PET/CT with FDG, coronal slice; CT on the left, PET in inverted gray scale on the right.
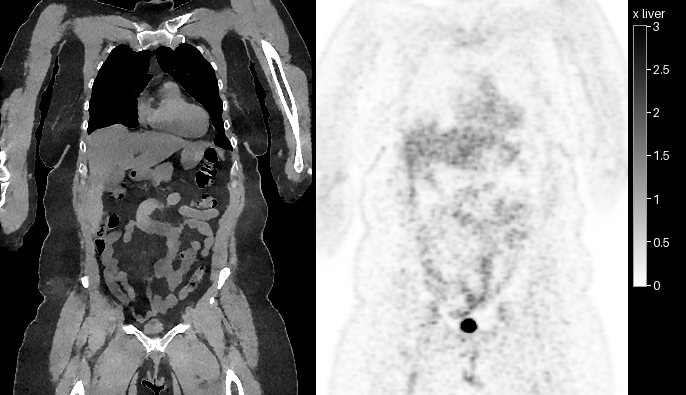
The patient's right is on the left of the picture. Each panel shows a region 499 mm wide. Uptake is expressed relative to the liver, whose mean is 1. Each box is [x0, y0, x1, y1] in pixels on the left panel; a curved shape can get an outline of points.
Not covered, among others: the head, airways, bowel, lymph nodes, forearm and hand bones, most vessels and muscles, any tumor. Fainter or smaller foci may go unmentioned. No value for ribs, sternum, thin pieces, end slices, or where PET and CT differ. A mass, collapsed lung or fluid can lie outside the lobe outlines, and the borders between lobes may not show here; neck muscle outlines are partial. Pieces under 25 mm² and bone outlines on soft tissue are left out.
The plane lies in the front part of the trunk.
Urinary bladder [143, 319, 163, 333]: peak over 3 x liver, where the scale ends. The gallbladder is at [104, 166, 123, 190], mean uptake 0.6 times the liver's. Liver outline 113,124 125,126 129,132 153,131 158,134 171,134 191,141 193,144 180,146 146,168 113,166 106,175 101,191 102,211 100,219 95,229 91,230 87,215 87,195 91,186 87,137 93,130: here 1.0 times the whole liver's mean. The left lower lobe is at [214, 127, 230, 146]. Right middle lobe, [87, 85, 141, 131], mean uptake 0.2 times the liver's. Left upper lobe, [156, 44, 223, 129], mean uptake 0.2 times the liver's. Right upper lobe, [91, 44, 151, 91], mean uptake 0.1 times the liver's. Pancreas, [152, 161, 172, 183], mean uptake 0.5 times the liver's. Stomach, [180, 145, 203, 168] and [138, 167, 153, 178], mean uptake 0.7 times the liver's. Myocardium [179, 102, 209, 135]: mean uptake 0.7 times the liver's. Right atrium [136, 94, 149, 120]: mean uptake 0.5 times the liver's. Left ventricle [188, 110, 204, 133]: mean uptake 0.8 times the liver's. Right ventricle, [148, 84, 189, 136], mean uptake 0.7 times the liver's. Left external iliac or femoral artery: [185, 306, 191, 311]. Right external iliac or femoral artery at [116, 305, 121, 311]. The left external iliac or femoral vein is at [183, 312, 189, 323]. Right external iliac or femoral vein: [117, 311, 123, 323]. Pulmonary artery: [165, 80, 176, 85]. Left gluteus medius at [230, 292, 242, 310]. Left gluteus minimus: [221, 295, 226, 305] and [225, 279, 229, 286]. Left iliopsoas, [191, 277, 223, 355], mean uptake 0.3 times the liver's. Right iliopsoas, [87, 289, 115, 351], mean uptake 0.3 times the liver's. Left pubic bone, outline 179,324 187,326 184,330 177,331 168,340 164,350 158,350 156,348 157,339, mean uptake 0.6 times the liver's. Left ilium [218, 267, 229, 288] and [210, 297, 213, 301]: mean uptake 0.3 times the liver's. The right pubic bone is at outline 124,325 134,326 135,329 153,340 153,349 147,350 137,335 122,328, mean uptake 0.5 times the liver's. Right ilium: [81, 276, 87, 286]. Left clavicle, [166, 12, 191, 31], mean uptake 0.3 times the liver's. The right clavicle is at [136, 25, 143, 30]. Left femur [225, 367, 243, 394]: mean uptake 0.3 times the liver's. Right femur, [69, 379, 83, 394], mean uptake 0.2 times the liver's. The left humerus is at outline 263,37 277,51 277,56 280,59 282,70 295,102 296,118 298,119 298,141 302,160 301,170 297,170 295,166 297,137 283,106 281,96 278,94 269,61 264,53, mean uptake 0.2 times the liver's. Right humerus, [0, 149, 8, 180], mean uptake 0.2 times the liver's. Sternum: [138, 29, 171, 48]. Right ribs: [108, 46, 114, 51] and [96, 61, 101, 68] and [88, 79, 93, 86] and [84, 101, 87, 109] and [82, 121, 86, 128] and [80, 141, 84, 150] and [79, 162, 84, 171]. The left ribs are at [182, 35, 184, 41] and [197, 46, 203, 53] and [211, 61, 215, 69] and [218, 80, 221, 88] and [223, 101, 226, 109] and [224, 120, 229, 128] and [230, 136, 235, 146] and [232, 160, 237, 170].